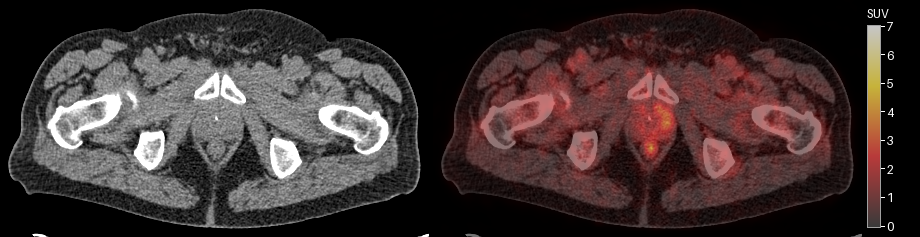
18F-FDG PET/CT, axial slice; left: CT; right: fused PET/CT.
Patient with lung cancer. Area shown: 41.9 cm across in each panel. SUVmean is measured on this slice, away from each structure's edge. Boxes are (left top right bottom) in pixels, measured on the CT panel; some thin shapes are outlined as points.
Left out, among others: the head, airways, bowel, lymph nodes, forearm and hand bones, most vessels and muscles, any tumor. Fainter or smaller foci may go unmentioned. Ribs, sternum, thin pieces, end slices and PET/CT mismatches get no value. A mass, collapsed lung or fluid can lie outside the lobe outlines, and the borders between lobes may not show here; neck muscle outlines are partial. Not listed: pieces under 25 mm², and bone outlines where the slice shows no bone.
The slice passes through the pelvis.
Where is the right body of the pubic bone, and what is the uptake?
At (194 72 218 100); mean SUV 1.6.
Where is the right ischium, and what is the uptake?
At (134 131 164 170); mean SUV 1.2.
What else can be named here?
Left iliopsoas muscle: (314 72 346 99); mean SUV 1.0
Right gluteus maximus: (40 146 193 207); mean SUV 0.6
Left femur: (319 104 388 154); mean SUV 0.9
Right iliopsoas muscle: (97 61 129 86); mean SUV 1.0
Left ischium: (270 138 301 177); mean SUV 1.3
Left pubis: (220 74 246 105); mean SUV 1.5
Right femur: (48 93 120 149) and (128 92 135 102); mean SUV 1.1
Left gluteus maximus: (233 155 392 210); mean SUV 0.6